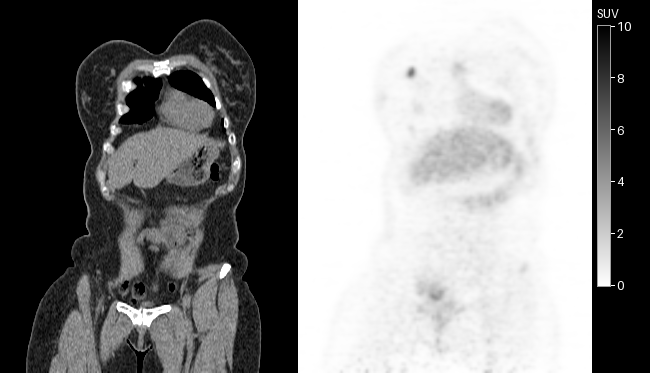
PET/CT with FDG, coronal reformat; CT on the left, PET in inverted gray scale on the right.
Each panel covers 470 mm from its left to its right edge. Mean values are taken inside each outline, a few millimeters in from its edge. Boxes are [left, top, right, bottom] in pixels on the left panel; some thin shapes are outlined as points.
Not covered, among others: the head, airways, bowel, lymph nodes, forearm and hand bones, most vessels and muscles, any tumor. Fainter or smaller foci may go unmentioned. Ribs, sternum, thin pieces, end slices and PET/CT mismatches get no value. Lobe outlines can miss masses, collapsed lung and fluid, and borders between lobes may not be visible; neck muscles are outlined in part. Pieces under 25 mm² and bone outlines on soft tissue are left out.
The plane lies in the front part of the trunk.
[{"structure": "bladder", "location": "[142, 302, 152, 306]"}, {"structure": "liver", "location": "[107, 127, 207, 188]", "uptake": "mean SUV 2.3"}, {"structure": "middle lobe of the right lung", "location": "[121, 90, 157, 123]"}, {"structure": "upper lobe of the left lung", "location": "[168, 73, 214, 104]", "uptake": "mean SUV 0.3, well below the liver"}, {"structure": "upper lobe of the right lung", "location": "[130, 81, 160, 96]"}, {"structure": "stomach with its contents", "location": "[167, 141, 217, 186]", "uptake": "mean SUV 1.6, below the liver"}, {"structure": "heart muscle", "location": "[194, 101, 214, 125]"}, {"structure": "left ventricle", "location": "[201, 111, 209, 121]"}, {"structure": "right ventricle", "location": "[162, 92, 200, 128]", "uptake": "mean SUV 1.5, below the liver"}, {"structure": "left external iliac or femoral artery", "location": "[185, 294, 190, 306]"}, {"structure": "left external iliac or femoral vein", "location": "[182, 298, 186, 312]"}, {"structure": "left iliopsoas muscle", "location": "[192, 274, 217, 331]", "uptake": "mean SUV 0.7"}, {"structure": "left pubis", "location": "[142, 306, 169, 325]", "uptake": "mean SUV 1.7"}, {"structure": "left iliac bone", "location": "[219, 264, 228, 276]"}, {"structure": "right pubis", "location": "[116, 302, 141, 323]", "uptake": "mean SUV 1.7"}, {"structure": "sternum", "location": "[152, 60, 170, 76]"}, {"structure": "right ribs", "location": "[123, 82, 128, 91] and [118, 105, 120, 113] and [111, 126, 113, 132] and [104, 142, 108, 149]"}, {"structure": "left ribs", "location": "[203, 77, 209, 87] and [215, 99, 219, 108] and [223, 118, 227, 126] and [229, 133, 233, 143] and [234, 157, 239, 166]"}]
Focal uptake in the chest, right of the midline, at [110, 67, 116, 76]: SUV up to 5.2 here.
There is also increased uptake at [134, 294, 137, 297] (SUV up to 4.2 here).